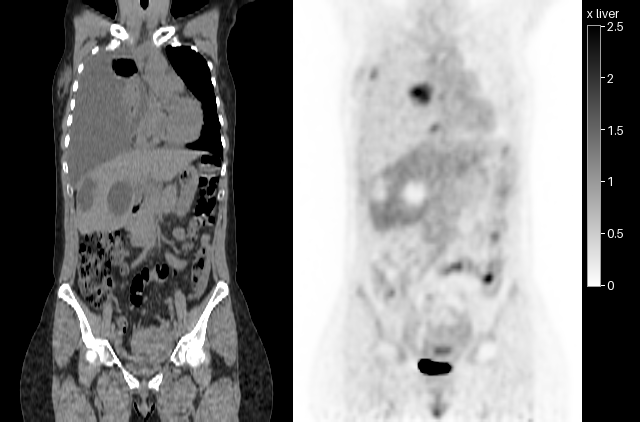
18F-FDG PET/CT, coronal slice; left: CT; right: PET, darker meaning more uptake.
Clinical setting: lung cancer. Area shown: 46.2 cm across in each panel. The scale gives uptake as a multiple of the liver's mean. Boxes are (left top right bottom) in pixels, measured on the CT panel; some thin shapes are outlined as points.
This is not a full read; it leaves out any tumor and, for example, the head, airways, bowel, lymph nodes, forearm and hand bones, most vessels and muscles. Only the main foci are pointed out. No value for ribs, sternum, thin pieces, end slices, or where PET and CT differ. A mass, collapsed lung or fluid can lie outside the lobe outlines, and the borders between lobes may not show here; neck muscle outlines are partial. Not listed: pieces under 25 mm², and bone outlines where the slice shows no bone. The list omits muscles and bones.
The plane lies in the middle of the trunk.
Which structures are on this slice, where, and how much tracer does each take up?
Urinary bladder, (126 359 160 374), peak over 2.5 x liver, where the scale ends. Liver, (75 150 199 233), here 1.0 times the whole liver's mean. Left lower lobe, (186 131 222 155), mean uptake 0.5 times the liver's. Left upper lobe (167 47 219 137): mean uptake 0.2 times the liver's. Pancreas (134 188 177 230): mean uptake 0.8 times the liver's. The stomach is at (175 163 198 215), mean uptake 0.6 times the liver's. Left thyroid lobe at (145 6 152 21). Right thyroid lobe: (137 6 144 21). Myocardium at outline 178,97 188,97 189,100 195,100 196,103 199,103 203,116 199,137 193,143 184,143 183,146 178,146 177,143 169,143 166,140 164,128 167,116 168,130 171,137 175,141 190,141 194,137 199,124 199,113 192,102 179,102. The right atrium is at (139 94 165 140), mean uptake 0.8 times the liver's. Left ventricle, (167 100 198 140), mean uptake 0.7 times the liver's. The aorta is at (147 56 174 102), mean uptake 0.8 times the liver's. Left external iliac artery: (174 322 177 327). The right common iliac artery is at (131 247 146 268). Right external iliac artery: (111 325 114 330). Left external iliac vein at (172 328 177 340). Right external iliac or femoral vein: (110 331 115 343). Inferior vena cava at (134 134 147 149). Pulmonary artery, (167 72 183 90), mean uptake 0.7 times the liver's.
Focal uptake in the chest, right of the midline, at (117 84 137 102): peak over 2.5 x liver, where the scale ends.
There is increased uptake outside the named organs at (192 275 197 280) (peak over 2.5 x liver, where the scale ends).